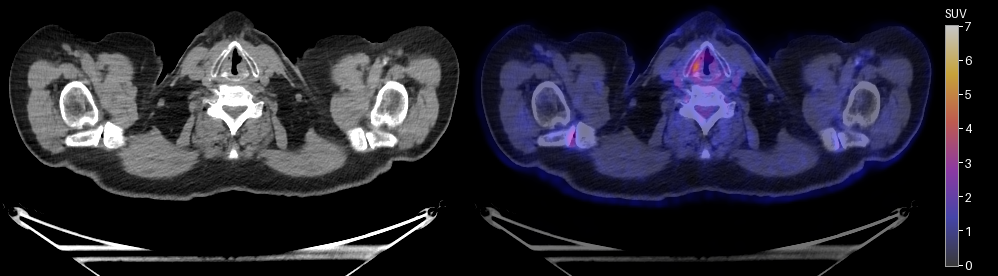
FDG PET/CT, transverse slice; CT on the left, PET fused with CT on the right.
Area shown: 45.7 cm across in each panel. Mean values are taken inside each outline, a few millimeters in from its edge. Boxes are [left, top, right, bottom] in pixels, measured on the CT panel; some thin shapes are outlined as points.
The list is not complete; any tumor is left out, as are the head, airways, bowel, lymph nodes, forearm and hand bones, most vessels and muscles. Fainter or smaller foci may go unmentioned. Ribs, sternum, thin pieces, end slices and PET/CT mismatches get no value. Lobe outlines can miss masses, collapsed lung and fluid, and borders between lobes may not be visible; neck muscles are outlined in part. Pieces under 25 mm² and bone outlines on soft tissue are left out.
Level of the middle cervical spine.
Anatomy and uptake:
- Left deep back muscles (part): [240, 121, 266, 150]; SUVmean 1.2
- Right deep back muscles (part): [195, 122, 223, 149]; SUVmean 1.1
- Left clavicle: [349, 129, 366, 149]
- Right clavicle: [103, 123, 124, 147]; SUVmean 0.7
- Left humerus: [371, 81, 407, 127]; SUVmean 0.4
- Right humerus: [60, 81, 97, 129]; SUVmean 0.6
- Left scapula: [366, 127, 395, 147]; SUVmean 0.8
- Right scapula: [67, 123, 103, 145]; SUVmean 1.2
- Cervical vertebrae (parts of three levels): [226, 87, 245, 92] and [204, 87, 262, 134] and [230, 151, 235, 156]; SUVmean 1.4